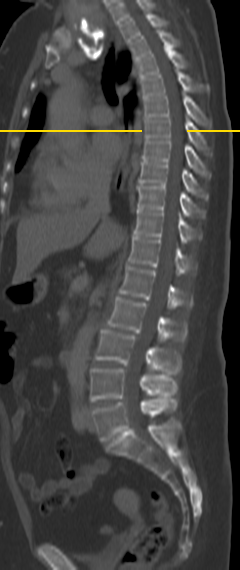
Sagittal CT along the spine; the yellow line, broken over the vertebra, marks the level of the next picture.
The line runs through the body of T7.
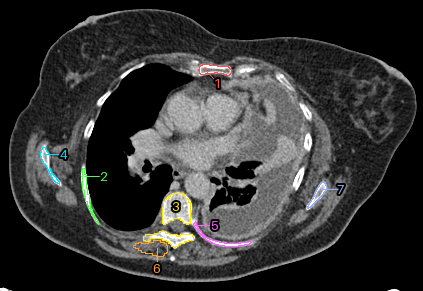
Transverse CT slice, soft-tissue window.
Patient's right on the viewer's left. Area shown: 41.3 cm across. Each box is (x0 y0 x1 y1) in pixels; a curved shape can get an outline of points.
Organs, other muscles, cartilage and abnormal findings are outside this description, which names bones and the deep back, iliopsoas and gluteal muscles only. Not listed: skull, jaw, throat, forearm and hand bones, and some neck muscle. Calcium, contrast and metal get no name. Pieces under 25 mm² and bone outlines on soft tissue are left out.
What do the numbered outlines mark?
1: sternum
2: right 7th rib
3: T7 vertebra
4: right scapula
5: left 8th rib
6: right deep back muscles
7: left scapula
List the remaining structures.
Left 4th rib: (278 74 292 88)
Left 5th rib: (301 105 311 119)
Left 6th rib: (304 134 311 150)
Left 7th rib: (293 168 303 190)
Right 4th rib: (121 63 143 78)
Right 5th rib: (98 92 109 105)
Right 6th rib: (84 122 94 138)
Left deep back muscles: (179 242 217 261)